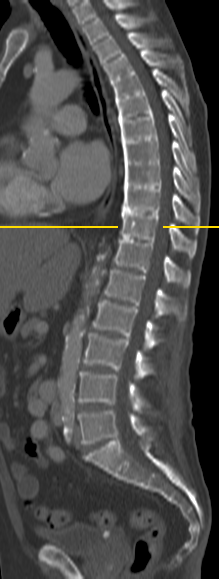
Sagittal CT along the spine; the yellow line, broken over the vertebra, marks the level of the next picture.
Level: T11.
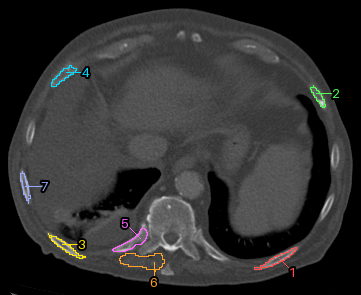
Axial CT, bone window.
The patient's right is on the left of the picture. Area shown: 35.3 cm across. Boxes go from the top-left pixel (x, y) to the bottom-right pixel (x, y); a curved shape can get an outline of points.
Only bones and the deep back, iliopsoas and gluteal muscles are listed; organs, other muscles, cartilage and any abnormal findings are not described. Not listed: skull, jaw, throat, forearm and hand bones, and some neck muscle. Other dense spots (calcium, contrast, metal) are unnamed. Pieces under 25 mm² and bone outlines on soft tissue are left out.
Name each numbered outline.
1: left rib 10
2: left rib 7
3: right rib 10
4: right rib 7
5: right rib 11
6: right paraspinal muscles
7: right rib 9
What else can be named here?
Part of T10: (162, 264) to (173, 275)
T11: (139, 196) to (199, 260)
Left rib 8: (331, 145) to (338, 169)
Left rib 9: (319, 195) to (333, 221)
Left rib 11: (194, 230) to (227, 260)
Right rib 8: (26, 122) to (33, 144)
Left paraspinal muscles: (174, 255) to (222, 274)